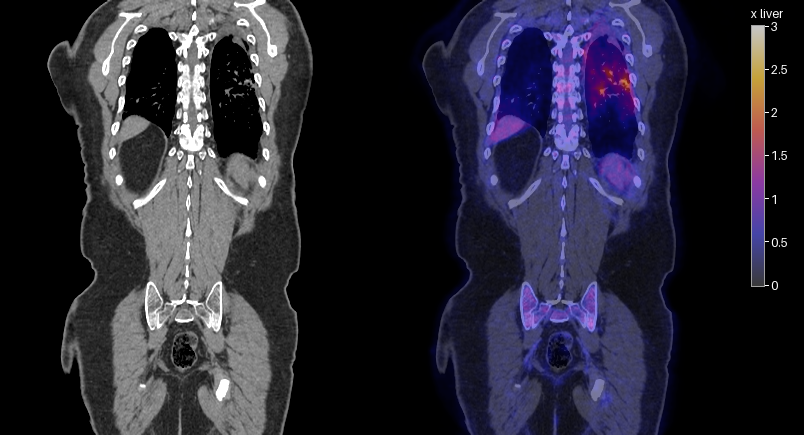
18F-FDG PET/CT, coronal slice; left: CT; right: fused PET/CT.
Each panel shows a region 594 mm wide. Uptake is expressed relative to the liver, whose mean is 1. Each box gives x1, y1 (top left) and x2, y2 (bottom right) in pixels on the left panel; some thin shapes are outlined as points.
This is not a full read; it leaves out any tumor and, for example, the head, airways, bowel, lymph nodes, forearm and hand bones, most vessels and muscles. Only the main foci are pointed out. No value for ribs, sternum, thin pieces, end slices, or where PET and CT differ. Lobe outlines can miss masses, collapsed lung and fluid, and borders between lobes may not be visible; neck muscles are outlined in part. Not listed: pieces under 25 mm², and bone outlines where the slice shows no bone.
The plane lies in the back part of the trunk.
The liver is at x1=118 y1=117 x2=148 y2=141, here 1.0 times the whole liver's mean. Lower lobe of the left lung x1=210 y1=45 x2=261 y2=157 and x1=252 y1=98 x2=255 y2=102: about 0.4 x liver. The lower lobe of the right lung is at x1=123 y1=50 x2=176 y2=135, about 0.4 x liver. The upper lobe of the left lung is at outline 229,37 231,37 233,41 244,42 244,44 248,47 248,52 245,52 244,48 240,44 236,43 221,44 220,46 217,46 222,40. Upper lobe of the right lung x1=131 y1=29 x2=172 y2=63: about 0.3 x liver. The spleen is at x1=227 y1=160 x2=255 y2=188, about 0.8 x liver. Left paraspinal muscles, x1=189 y1=160 x2=232 y2=299 and x1=197 y1=0 x2=214 y2=31, about 0.2 x liver. Right paraspinal muscles, x1=140 y1=161 x2=185 y2=299 and x1=172 y1=1 x2=191 y2=31, about 0.2 x liver. The left gluteus maximus is at x1=199 y1=293 x2=266 y2=434, about 0.2 x liver. The right gluteus maximus is at x1=114 y1=290 x2=165 y2=434, about 0.2 x liver. Left iliac bone, x1=206 y1=281 x2=221 y2=331, about 0.8 x liver. The left ischium is at x1=216 y1=378 x2=229 y2=400, about 0.3 x liver. The right iliac bone is at x1=145 y1=283 x2=162 y2=329, about 0.8 x liver. The sacrum is at outline 184,294 186,300 196,300 197,303 202,303 205,310 210,313 210,326 207,326 189,302 180,302 157,329 157,313 164,310 165,303 171,303 172,300 182,300 and x1=175 y1=309 x2=193 y2=321, about 0.8 x liver. Left scapula, outline 256,0 263,0 260,5 255,7 255,14 262,19 267,29 269,41 275,45 276,53 274,56 268,55 268,37 261,23 246,6 237,6 234,3 248,4, about 0.4 x liver. The right scapula is at outline 121,13 141,14 131,18 115,38 113,52 108,62 108,72 105,75 103,74 103,62 111,52 115,35 126,21. Vertebrae (parts of 17 levels), x1=191 y1=0 x2=195 y2=5 and x1=192 y1=12 x2=195 y2=20 and x1=189 y1=25 x2=197 y2=34 and x1=177 y1=32 x2=191 y2=44 and x1=196 y1=35 x2=207 y2=47 and x1=183 y1=45 x2=188 y2=56 and x1=197 y1=45 x2=202 y2=58 and x1=182 y1=64 x2=189 y2=78 and x1=193 y1=64 x2=201 y2=80 and x1=180 y1=81 x2=190 y2=94 and x1=192 y1=81 x2=201 y2=94 and x1=182 y1=97 x2=188 y2=109 and x1=194 y1=97 x2=201 y2=109 and x1=184 y1=113 x2=186 y2=122 and x1=197 y1=113 x2=201 y2=121 and x1=179 y1=124 x2=203 y2=150 and x1=177 y1=151 x2=183 y2=159 and x1=199 y1=152 x2=205 y2=157 and x1=186 y1=155 x2=194 y2=169 and x1=198 y1=171 x2=201 y2=173 and x1=187 y1=176 x2=191 y2=186 and x1=186 y1=195 x2=189 y2=208 and x1=185 y1=218 x2=190 y2=235 and x1=185 y1=243 x2=188 y2=258 and x1=185 y1=267 x2=188 y2=276 and x1=185 y1=280 x2=187 y2=288, about 0.7 x liver. The right ribs are at x1=135 y1=25 x2=146 y2=33 and x1=168 y1=32 x2=177 y2=40 and x1=127 y1=40 x2=136 y2=49 and x1=176 y1=47 x2=181 y2=55 and x1=122 y1=56 x2=129 y2=66 and x1=178 y1=62 x2=182 y2=71 and x1=119 y1=75 x2=125 y2=85 and x1=178 y1=78 x2=181 y2=85 and x1=177 y1=92 x2=181 y2=102 and x1=118 y1=97 x2=124 y2=112 and x1=177 y1=110 x2=181 y2=118 and x1=111 y1=122 x2=119 y2=134 and x1=175 y1=127 x2=179 y2=134 and x1=109 y1=148 x2=115 y2=159 and x1=168 y1=148 x2=175 y2=154 and x1=116 y1=176 x2=121 y2=184 and outline 162,180 164,180 164,182 161,188 144,204 135,207 134,202 136,199 143,199 157,183. Left ribs at x1=237 y1=19 x2=247 y2=27 and x1=209 y1=32 x2=214 y2=40 and x1=247 y1=35 x2=254 y2=43 and x1=203 y1=48 x2=208 y2=55 and x1=250 y1=54 x2=258 y2=65 and x1=201 y1=63 x2=204 y2=71 and x1=255 y1=73 x2=261 y2=85 and x1=200 y1=76 x2=203 y2=85 and x1=202 y1=92 x2=205 y2=102 and x1=259 y1=98 x2=264 y2=110 and x1=203 y1=110 x2=207 y2=119 and x1=263 y1=122 x2=268 y2=134 and x1=205 y1=129 x2=209 y2=137 and x1=262 y1=148 x2=268 y2=159 and x1=208 y1=148 x2=214 y2=157 and x1=259 y1=176 x2=264 y2=186 and outline 215,179 220,179 226,186 227,191 232,193 233,196 240,196 241,198 246,199 246,203 243,204 236,200 232,195 228,195 218,185.
Focal uptake in the chest, left of the midline, next to the lower lobe of the left lung and a left rib, at x1=244 y1=72 x2=255 y2=90: up to 2.0 x liver. A focus of increased uptake lies in the left lung field, in or next to the lower lobe of the left lung, at x1=228 y1=67 x2=239 y2=82; up to 1.8 x liver. A focus of increased uptake lies in the left lung field, in or next to the lower lobe of the left lung, at x1=221 y1=82 x2=229 y2=93; up to 1.8 x liver.